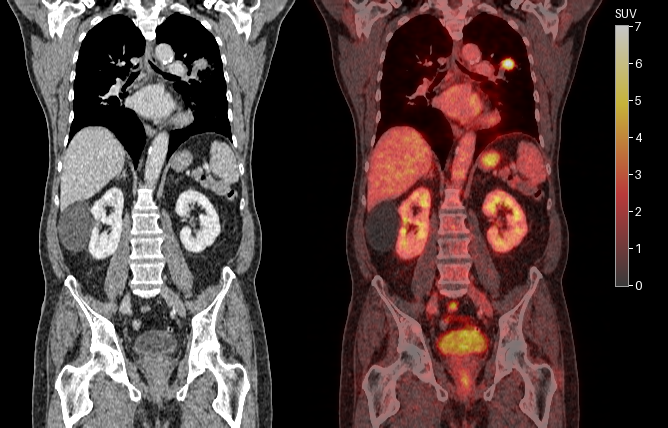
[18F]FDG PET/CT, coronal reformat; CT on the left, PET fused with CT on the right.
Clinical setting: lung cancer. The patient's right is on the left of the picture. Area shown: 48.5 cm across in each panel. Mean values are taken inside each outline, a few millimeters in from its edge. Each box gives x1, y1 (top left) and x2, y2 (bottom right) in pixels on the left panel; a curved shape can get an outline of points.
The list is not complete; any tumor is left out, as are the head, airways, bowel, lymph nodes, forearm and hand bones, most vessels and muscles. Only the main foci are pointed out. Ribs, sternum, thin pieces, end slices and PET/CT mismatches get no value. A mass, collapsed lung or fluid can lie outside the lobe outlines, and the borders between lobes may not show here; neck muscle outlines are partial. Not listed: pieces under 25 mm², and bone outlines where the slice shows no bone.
The plane lies in the middle of the trunk.
On this slice:
Right adrenal gland: x1=115 y1=169 x2=125 y2=179
Urinary bladder: x1=134 y1=332 x2=176 y2=354; peak SUV 5.3 in this picture
Left kidney: x1=175 y1=190 x2=219 y2=252; SUVmean 3.3, above the liver
Right kidney: x1=89 y1=186 x2=122 y2=258; SUVmean 3.2, above the liver
Liver: x1=60 y1=128 x2=124 y2=209; SUVmean 2.7
Left lower lobe: x1=167 y1=79 x2=231 y2=157; SUVmean 0.6, well below the liver
Right lower lobe: x1=68 y1=79 x2=144 y2=166 and x1=120 y1=75 x2=124 y2=78; SUVmean 0.5, well below the liver
Left upper lobe: x1=156 y1=13 x2=223 y2=80 and x1=174 y1=79 x2=196 y2=93; SUVmean 0.6, well below the liver
Right upper lobe: x1=75 y1=15 x2=144 y2=83; SUVmean 0.6, well below the liver
Pancreas: x1=194 y1=173 x2=200 y2=179
Spleen: x1=210 y1=141 x2=238 y2=183; SUVmean 2.1, below the liver
Stomach: x1=171 y1=150 x2=191 y2=170; SUVmean 3.9, above the liver
Myocardium: x1=175 y1=115 x2=188 y2=125
Left atrium: x1=133 y1=86 x2=170 y2=117; SUVmean 2.5, similar to the liver
Aorta: x1=145 y1=131 x2=168 y2=183 and x1=155 y1=45 x2=173 y2=67; SUVmean 2.5, similar to the liver
Left iliac vein: x1=161 y1=285 x2=184 y2=316; SUVmean 1.9, below the liver
Right iliac vein: x1=122 y1=295 x2=129 y2=309
Portal and splenic vein: x1=203 y1=163 x2=208 y2=170 and x1=192 y1=171 x2=196 y2=174
Pulmonary artery: x1=168 y1=64 x2=183 y2=74; SUVmean 2.1, below the liver
Left gluteus medius: x1=225 y1=282 x2=250 y2=358; SUVmean 0.8
Right gluteus medius: x1=50 y1=287 x2=75 y2=369; SUVmean 0.7
Left gluteus minimus: x1=214 y1=304 x2=232 y2=358; SUVmean 0.8
Right gluteus minimus: outline 75,304 78,304 88,317 90,341 85,354 70,365 68,362 75,358 81,339 80,323 75,311; SUVmean 0.8
Left psoas: x1=161 y1=212 x2=190 y2=292; SUVmean 0.9
Left iliopsoas: x1=190 y1=282 x2=221 y2=312; SUVmean 0.6
Right iliopsoas: outline 125,216 127,216 129,225 127,233 129,248 128,271 121,290 114,297 112,311 105,316 90,307 84,301 84,297 88,295 98,300 107,299 108,293 105,288 105,278 110,259 117,249 122,236 122,225; SUVmean 0.8
Left ilium, acetabulum and ischium: outline 224,267 229,267 234,277 231,278 231,282 220,300 213,319 213,331 218,350 205,350 201,353 200,358 206,367 202,373 197,374 187,385 182,401 178,401 177,389 186,384 189,371 188,359 192,344 192,334 194,333 192,331 192,317 195,313 208,306 221,290; SUVmean 0.8
Right ilium, acetabulum and ischium: outline 68,274 74,276 76,290 79,296 83,298 83,301 111,323 116,343 121,351 127,380 139,392 137,401 131,399 129,390 124,384 117,382 106,373 105,368 110,363 109,357 104,352 92,352 90,348 92,330 89,317 65,284; SUVmean 0.9
Sacrum: x1=133 y1=289 x2=159 y2=297; SUVmean 1.3
Left clavicle: x1=204 y1=0 x2=215 y2=8
Right clavicle: x1=80 y1=0 x2=92 y2=7
Left femur: x1=199 y1=345 x2=248 y2=427; SUVmean 0.6
Right femur: x1=55 y1=347 x2=111 y2=427; SUVmean 0.7
Left humerus: x1=236 y1=0 x2=259 y2=16; SUVmean 0.5
Right humerus: x1=42 y1=0 x2=61 y2=12; SUVmean 0.4
Left scapula: x1=214 y1=0 x2=250 y2=38; SUVmean 0.8
Right scapula: x1=48 y1=0 x2=84 y2=37; SUVmean 0.7
Vertebrae (parts of 8 levels): x1=130 y1=0 x2=139 y2=1 and x1=155 y1=0 x2=163 y2=1 and x1=122 y1=0 x2=171 y2=20 and x1=139 y1=21 x2=156 y2=35 and x1=145 y1=36 x2=153 y2=38 and x1=134 y1=190 x2=156 y2=207 and x1=131 y1=214 x2=161 y2=234 and x1=130 y1=238 x2=161 y2=258 and x1=131 y1=263 x2=163 y2=282; SUVmean 1.7
Right ribs: x1=113 y1=4 x2=121 y2=10 and x1=91 y1=17 x2=100 y2=23 and x1=133 y1=19 x2=136 y2=25 and x1=79 y1=34 x2=85 y2=40 and x1=72 y1=51 x2=77 y2=63 and x1=70 y1=71 x2=74 y2=82 and x1=68 y1=90 x2=72 y2=100 and x1=68 y1=111 x2=72 y2=121 and x1=64 y1=135 x2=67 y2=145 and x1=58 y1=161 x2=60 y2=170 and x1=54 y1=195 x2=57 y2=204
Left ribs: x1=171 y1=4 x2=188 y2=12 and x1=158 y1=19 x2=161 y2=23 and x1=201 y1=21 x2=210 y2=29 and x1=215 y1=38 x2=221 y2=44 and x1=221 y1=54 x2=226 y2=63 and x1=224 y1=71 x2=227 y2=82 and x1=227 y1=90 x2=231 y2=102 and x1=227 y1=109 x2=231 y2=121 and x1=232 y1=135 x2=236 y2=145 and x1=239 y1=163 x2=243 y2=172 and x1=239 y1=199 x2=243 y2=207
On PET there is increased uptake at x1=182 y1=197 x2=192 y2=211, x1=199 y1=199 x2=202 y2=204 and x1=206 y1=210 x2=211 y2=219, in or next to the left kidney (highest among them: peak SUV 5.1 in this picture). On PET there is increased uptake at x1=94 y1=229 x2=98 y2=234, x1=96 y1=218 x2=100 y2=222 and x1=114 y1=195 x2=119 y2=205, in or next to the right kidney (highest among them: peak SUV 5.3 in this picture).
Focal uptake in the chest, left of the midline, next to the left upper lobe, at x1=195 y1=58 x2=205 y2=68: peak above SUV 7, the top of the scale.
There is also increased uptake at x1=143 y1=302 x2=148 y2=307 (peak SUV 5.1 in this picture), outside the named organs.